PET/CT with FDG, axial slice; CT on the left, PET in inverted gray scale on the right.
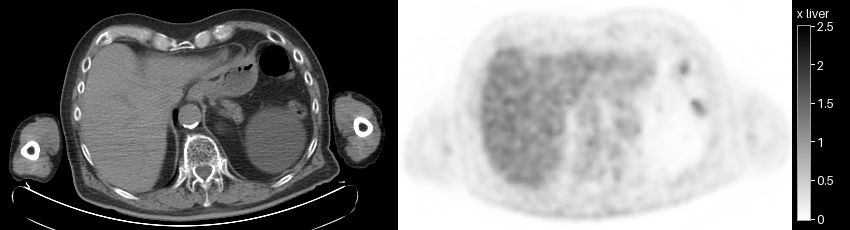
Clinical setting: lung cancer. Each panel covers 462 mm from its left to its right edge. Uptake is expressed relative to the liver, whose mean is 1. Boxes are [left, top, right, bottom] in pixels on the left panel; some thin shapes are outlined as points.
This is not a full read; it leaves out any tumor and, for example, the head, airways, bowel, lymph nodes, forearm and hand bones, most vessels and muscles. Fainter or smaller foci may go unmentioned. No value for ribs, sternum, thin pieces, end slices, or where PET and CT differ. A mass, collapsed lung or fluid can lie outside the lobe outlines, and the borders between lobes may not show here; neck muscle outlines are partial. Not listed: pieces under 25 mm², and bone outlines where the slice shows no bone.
Abdominal level.
On this slice:
- Liver: [82, 43, 228, 192]; mean uptake on this slice 1.0 times the whole liver's mean
- Pancreas: [221, 99, 242, 121]; about 0.6 x liver
- Stomach with its contents: [201, 62, 257, 98]; about 0.7 x liver
- Aorta: [178, 103, 201, 126]; about 0.7 x liver
- IVC: [168, 93, 181, 105]
- Left paraspinal muscles: [212, 184, 262, 204]; about 0.2 x liver
- Right paraspinal muscles: [150, 189, 201, 207]; about 0.3 x liver
- Left humerus: [354, 117, 372, 136]; about 0.2 x liver
- Right humerus: [21, 141, 39, 159]; about 0.2 x liver
- Sternum: [171, 41, 193, 49]
- Vertebrae (parts of two levels): [184, 135, 222, 191] and [204, 201, 208, 206]; about 0.6 x liver
- Right ribs: [97, 32, 108, 43] and [82, 57, 90, 71] and [78, 81, 83, 92] and [74, 107, 79, 119] and [81, 145, 91, 163] and [174, 168, 186, 186] and [114, 188, 135, 198]
- Left ribs: [268, 31, 282, 42] and [293, 49, 302, 62] and [305, 72, 311, 84] and [313, 99, 318, 112] and [308, 139, 316, 156] and [220, 160, 227, 173] and [274, 174, 292, 186]